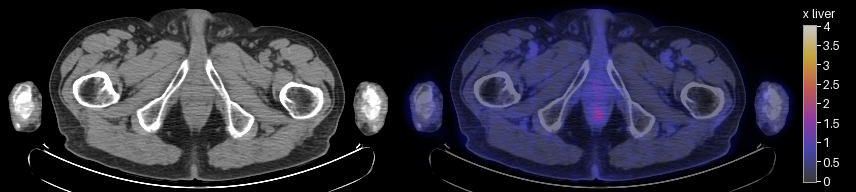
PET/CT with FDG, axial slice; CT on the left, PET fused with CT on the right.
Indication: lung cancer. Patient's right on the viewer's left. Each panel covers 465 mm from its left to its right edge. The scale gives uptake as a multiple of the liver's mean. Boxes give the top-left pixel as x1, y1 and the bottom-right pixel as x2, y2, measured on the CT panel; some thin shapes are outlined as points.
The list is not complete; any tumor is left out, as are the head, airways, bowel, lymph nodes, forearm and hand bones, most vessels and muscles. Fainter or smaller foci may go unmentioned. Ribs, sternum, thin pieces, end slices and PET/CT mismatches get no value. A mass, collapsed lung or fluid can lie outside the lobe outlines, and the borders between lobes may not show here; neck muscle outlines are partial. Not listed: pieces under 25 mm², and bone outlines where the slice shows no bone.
Pelvic level.
Structures:
- Left gluteus maximus: x1=210 y1=123 x2=311 y2=167; mean uptake 0.3 times the liver's
- Right gluteus maximus: x1=80 y1=112 x2=178 y2=163; mean uptake 0.4 times the liver's
- Left iliopsoas: x1=275 y1=69 x2=290 y2=83
- Right iliopsoas: x1=105 y1=63 x2=116 y2=75
- Left inferior pubic (ischiopubic) ramus and ischium: outline 207,60 229,99 253,117 250,128 240,137 233,137 228,130 227,114 204,67; mean uptake 0.3 times the liver's
- Right inferior pubic (ischiopubic) ramus and ischium: outline 186,60 187,71 166,99 158,128 151,132 145,130 139,122 137,111 164,93; mean uptake 0.2 times the liver's
- Left femur: x1=279 y1=82 x2=323 y2=118; mean uptake 0.2 times the liver's
- Right femur: x1=72 y1=71 x2=117 y2=108; mean uptake 0.2 times the liver's